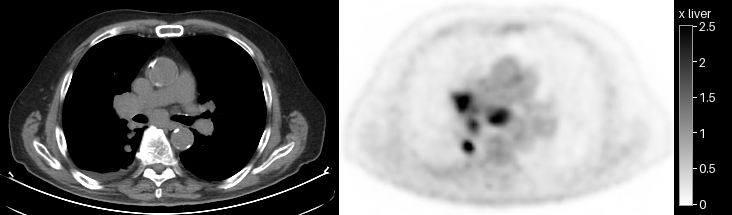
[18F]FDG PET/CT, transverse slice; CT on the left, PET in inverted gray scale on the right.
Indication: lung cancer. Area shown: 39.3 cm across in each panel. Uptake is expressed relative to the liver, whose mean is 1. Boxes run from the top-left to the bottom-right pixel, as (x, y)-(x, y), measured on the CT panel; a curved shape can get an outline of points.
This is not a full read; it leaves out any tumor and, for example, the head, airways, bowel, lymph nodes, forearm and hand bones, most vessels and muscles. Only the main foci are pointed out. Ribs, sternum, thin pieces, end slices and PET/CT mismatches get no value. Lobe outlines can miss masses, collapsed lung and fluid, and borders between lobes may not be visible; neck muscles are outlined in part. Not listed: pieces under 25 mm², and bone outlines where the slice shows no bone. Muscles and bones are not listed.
The slice passes through the chest.
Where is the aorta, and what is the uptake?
At (148, 57)-(176, 84) and (171, 127)-(193, 150); mean uptake 0.8 times the liver's.
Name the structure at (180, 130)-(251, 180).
Left lower lobe, mean uptake 0.2 times the liver's.
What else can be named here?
Pulmonary artery: (136, 73)-(195, 114) and (195, 119)-(211, 133); mean uptake 0.8 times the liver's
Right upper lobe: (63, 35)-(162, 140); mean uptake 0.2 times the liver's
Right lower lobe: (67, 122)-(143, 171); mean uptake 0.4 times the liver's
Left upper lobe: (173, 36)-(265, 153); mean uptake 0.2 times the liver's
There is a focus of increased uptake in the right lung field, in or next to the right lower lobe (peak over 2.5 x liver, where the scale ends), at (123, 140)-(135, 153). There is a focus of increased uptake in the chest, right of the midline, next to the right upper lobe and the right lower lobe (peak over 2.5 x liver, where the scale ends), at (113, 92)-(139, 132). Focal uptake in the chest, near the midline, next to the pulmonary artery, at (147, 108)-(171, 125): peak over 2.5 x liver, where the scale ends.